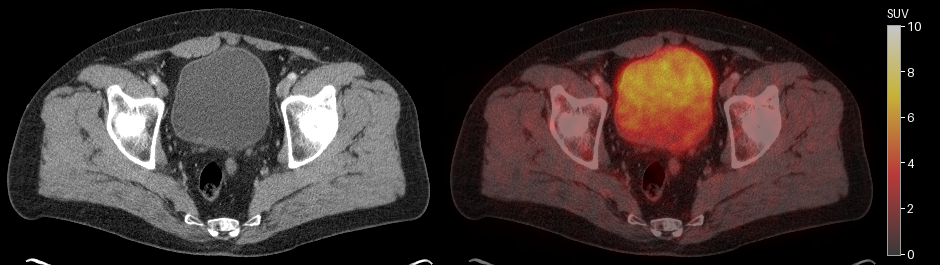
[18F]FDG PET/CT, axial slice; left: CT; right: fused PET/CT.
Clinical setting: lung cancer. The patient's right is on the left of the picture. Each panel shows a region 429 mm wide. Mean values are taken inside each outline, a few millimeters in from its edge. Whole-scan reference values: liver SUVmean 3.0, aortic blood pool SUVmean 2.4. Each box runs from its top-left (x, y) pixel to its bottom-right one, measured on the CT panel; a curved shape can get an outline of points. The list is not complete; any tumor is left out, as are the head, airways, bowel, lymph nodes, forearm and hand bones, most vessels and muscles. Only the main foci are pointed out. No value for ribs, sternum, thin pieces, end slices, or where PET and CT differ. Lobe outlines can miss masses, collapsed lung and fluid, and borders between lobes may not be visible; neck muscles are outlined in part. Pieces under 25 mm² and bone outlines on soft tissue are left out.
The slice passes through the pelvis.
The urinary bladder is at (171, 47) to (268, 149), peak SUV 7.4 in this picture. Left external iliac or femoral artery at (288, 72) to (296, 82). Right external iliac or femoral artery at (148, 75) to (157, 83). Left external iliac or femoral vein at (277, 78) to (290, 95). Right external iliac or femoral vein: (155, 81) to (167, 95). Left gluteus maximus (263, 160) to (401, 232): SUVmean about 0.7. Right gluteus maximus outline (49, 153) (78, 172) (102, 176) (151, 193) (184, 223) (185, 231) (168, 231) (144, 217) (107, 203) (51, 194) (43, 183): SUVmean about 0.7. The left gluteus medius is at (323, 93) to (394, 175), SUVmean about 1.0. Right gluteus medius (43, 100) to (96, 171): SUVmean about 1.1. Left gluteus minimus, outline (351, 89) (358, 92) (361, 110) (358, 129) (338, 154) (322, 163) (320, 158) (342, 125) (346, 92), SUVmean about 1.2. Right gluteus minimus, (80, 95) to (122, 157), SUVmean about 1.3. Left iliopsoas (295, 64) to (353, 94): SUVmean about 1.1. The right iliopsoas is at (91, 69) to (151, 97), SUVmean about 1.2. The left ilium and acetabulum are at (282, 86) to (338, 168), SUVmean about 1.4. The right ilium and acetabulum are at (108, 86) to (164, 168), SUVmean about 1.5. Sacrum, (208, 218) to (239, 236) and (185, 213) to (204, 225) and (243, 215) to (259, 225), SUVmean about 0.7.
Increased uptake in or close to the urinary bladder lies at (174, 49) to (269, 128) and (219, 116) to (223, 121); brightest of these: peak SUV 7.4 in this picture.